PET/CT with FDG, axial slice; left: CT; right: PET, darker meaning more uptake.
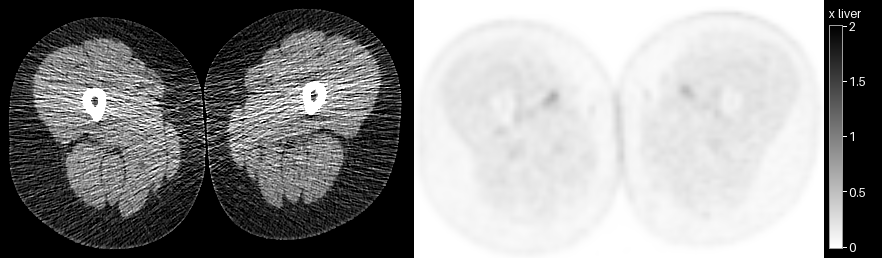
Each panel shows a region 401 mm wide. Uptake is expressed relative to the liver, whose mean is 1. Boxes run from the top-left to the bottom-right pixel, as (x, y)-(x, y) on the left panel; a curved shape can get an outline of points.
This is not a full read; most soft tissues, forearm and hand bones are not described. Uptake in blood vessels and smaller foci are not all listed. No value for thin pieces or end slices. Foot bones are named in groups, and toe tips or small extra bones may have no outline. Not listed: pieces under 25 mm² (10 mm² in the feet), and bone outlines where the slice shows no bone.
The slice passes through the thighs.
On this slice:
- Left femur: (302, 81)-(326, 114); mean uptake 0.1 times the liver's
- Right femur: (82, 87)-(106, 121); mean uptake 0.1 times the liver's